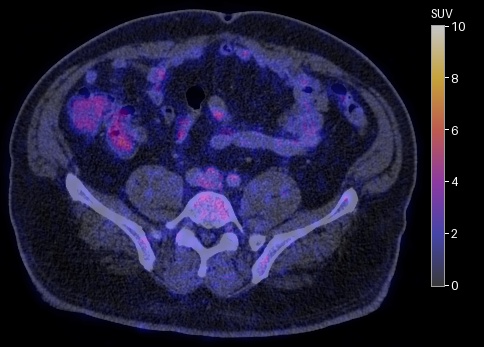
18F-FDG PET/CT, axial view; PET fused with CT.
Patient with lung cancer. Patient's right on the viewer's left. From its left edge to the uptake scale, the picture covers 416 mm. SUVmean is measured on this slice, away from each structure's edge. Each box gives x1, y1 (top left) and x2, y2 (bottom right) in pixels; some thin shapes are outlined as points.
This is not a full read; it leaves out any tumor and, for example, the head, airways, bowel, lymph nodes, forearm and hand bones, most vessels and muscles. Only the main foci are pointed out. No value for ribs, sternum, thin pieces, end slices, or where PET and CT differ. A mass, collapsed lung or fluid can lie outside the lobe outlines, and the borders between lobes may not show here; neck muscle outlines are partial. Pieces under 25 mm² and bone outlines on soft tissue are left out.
Pelvic level.
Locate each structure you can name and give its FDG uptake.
Left common iliac artery: x1=227 y1=174 x2=241 y2=186. Right common iliac artery: x1=205 y1=167 x2=218 y2=179. Left common iliac vein: x1=204 y1=180 x2=223 y2=189. Right common iliac vein x1=185 y1=169 x2=204 y2=186: SUVmean about 2.3. Left deep back muscles, x1=211 y1=255 x2=247 y2=294, SUVmean about 1.4. The right deep back muscles are at x1=159 y1=243 x2=198 y2=290, SUVmean about 1.2. The left gluteus maximus is at x1=288 y1=277 x2=309 y2=286. Right gluteus maximus: x1=113 y1=266 x2=130 y2=273. Left gluteus medius x1=274 y1=214 x2=355 y2=270: SUVmean about 0.7. Right gluteus medius, x1=70 y1=203 x2=133 y2=254, SUVmean about 0.7. The left iliopsoas is at x1=241 y1=170 x2=338 y2=231, SUVmean about 1.0. Right psoas x1=127 y1=166 x2=183 y2=217: SUVmean about 1.0. Right iliacus outline 93,190 123,201 135,210 139,219 131,219 108,208 97,199: SUVmean about 1.1. The left ilium is at outline 350,187 357,194 352,211 293,240 276,255 267,276 256,283 251,282 253,264 274,235 301,229 320,220 330,213, SUVmean about 1.8. The right ilium is at outline 68,172 75,175 97,201 141,227 155,257 152,270 148,271 140,263 136,244 123,229 86,203 73,199 65,183, SUVmean about 1.6. The sacrum is at x1=248 y1=234 x2=264 y2=249 and x1=151 y1=229 x2=160 y2=237. Vertebra x1=167 y1=192 x2=241 y2=228 and outline 187,234 192,234 204,249 218,246 222,238 232,243 235,249 222,249 207,256 204,261 206,270 204,274 199,274 201,254 192,246 179,243: SUVmean about 2.8.
Further areas of uptake in the abdomen or pelvis: x1=116 y1=135 x2=129 y2=147; peak SUV 4.9 in this picture.